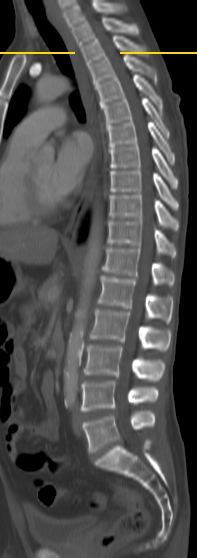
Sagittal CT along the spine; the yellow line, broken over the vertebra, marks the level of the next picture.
The line crosses the T3 vertebral body.
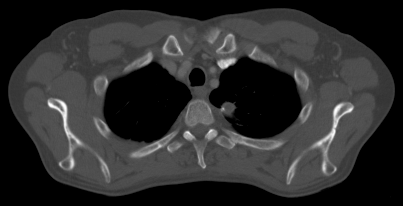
Transverse CT slice, bone window.
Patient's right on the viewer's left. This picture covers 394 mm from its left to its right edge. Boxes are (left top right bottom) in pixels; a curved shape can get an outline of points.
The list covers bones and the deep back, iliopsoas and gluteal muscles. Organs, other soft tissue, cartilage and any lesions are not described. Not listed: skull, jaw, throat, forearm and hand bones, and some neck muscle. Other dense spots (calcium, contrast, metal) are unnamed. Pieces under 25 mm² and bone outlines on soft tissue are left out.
[{"structure": "T3 vertebra", "location": "(185 100 212 125) and (195 143 204 167)"}, {"structure": "part of T4", "location": "(216 136 234 148) and (167 142 181 152) and (205 129 217 138) and (184 131 194 139)"}, {"structure": "left 1st rib", "location": "(248 46 275 65)"}, {"structure": "left 2nd rib", "location": "(295 69 307 90)"}, {"structure": "left 3rd rib", "location": "(299 103 311 122)"}, {"structure": "left 4th rib", "location": "(224 130 283 148)"}, {"structure": "right 1st rib", "location": "(124 53 152 72)"}, {"structure": "right 2nd rib", "location": "(94 77 107 95)"}, {"structure": "right 3rd rib", "location": "(94 117 109 138)"}, {"structure": "right 4th rib", "location": "outline 176,130 178,130 175,135 165,146 143,156 131,156 131,153 157,142"}, {"structure": "sternum", "location": "(205 29 222 43) and (184 35 190 42)"}, {"structure": "left clavicle", "location": "(216 33 237 55)"}, {"structure": "right clavicle", "location": "(162 34 183 55)"}, {"structure": "left scapula", "location": "outline 340,102 349,102 353,109 339,120 329,148 328,156 335,170 323,174 320,170 321,154 318,150 309,150 300,159 288,183 289,167 302,150 330,129 332,110"}, {"structure": "right scapula", "location": "outline 50,98 66,103 70,128 103,159 109,170 107,181 98,159 88,149 75,151 76,163 72,169 59,165 68,153 68,142 60,114 47,104"}, {"structure": "left deep back muscles", "location": "(207 146 240 167)"}, {"structure": "right deep back muscles", "location": "(162 146 195 168)"}]